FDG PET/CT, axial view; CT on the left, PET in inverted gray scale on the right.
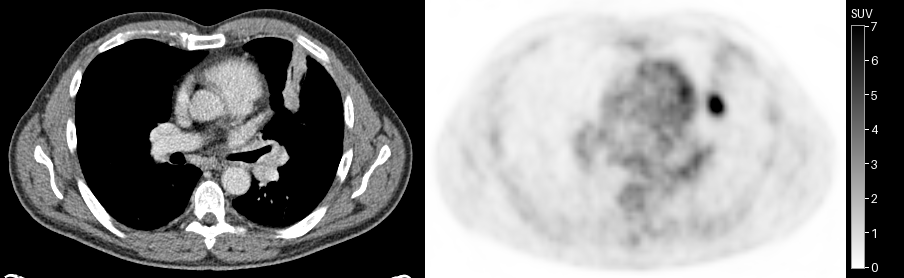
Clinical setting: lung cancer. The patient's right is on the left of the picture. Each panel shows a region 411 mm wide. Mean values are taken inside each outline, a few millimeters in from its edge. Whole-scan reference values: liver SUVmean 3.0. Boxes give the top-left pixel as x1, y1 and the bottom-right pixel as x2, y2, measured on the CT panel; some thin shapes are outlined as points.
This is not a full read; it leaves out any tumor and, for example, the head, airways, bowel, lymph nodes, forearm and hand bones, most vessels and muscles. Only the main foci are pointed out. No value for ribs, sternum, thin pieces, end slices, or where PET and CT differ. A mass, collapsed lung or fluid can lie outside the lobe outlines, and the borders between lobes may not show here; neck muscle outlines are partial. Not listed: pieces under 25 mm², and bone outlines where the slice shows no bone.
Thoracic level.
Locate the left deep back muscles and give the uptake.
At x1=216 y1=236 x2=258 y2=255; SUVmean about 1.1.
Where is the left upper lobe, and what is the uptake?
At x1=244 y1=39 x2=343 y2=179; SUVmean about 0.8, well below the liver.
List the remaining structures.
Vertebrae (parts of two levels): x1=187 y1=182 x2=246 y2=238 and x1=205 y1=239 x2=213 y2=247; SUVmean about 2.8
Left lower lobe: x1=233 y1=172 x2=332 y2=227; SUVmean about 1.1, well below the liver
Right lower lobe: x1=93 y1=163 x2=201 y2=230; SUVmean about 0.9, well below the liver
Right atrium: x1=174 y1=80 x2=189 y2=110; SUVmean about 2.1, below the liver
Aorta: x1=190 y1=89 x2=223 y2=119 and x1=221 y1=166 x2=250 y2=195; SUVmean about 2.5, below the liver
Right scapula: outline 38,146 52,163 54,183 62,196 61,198 56,195 51,186 48,167 35,158 34,153
Left ribs: x1=299 y1=37 x2=327 y2=59 and x1=345 y1=99 x2=352 y2=127 and x1=338 y1=151 x2=350 y2=181 and outline 321,209 324,209 323,215 301,235 290,238 276,236
Right ribs: x1=99 y1=34 x2=122 y2=51 and x1=70 y1=72 x2=79 y2=96 and x1=67 y1=122 x2=76 y2=151 and outline 79,183 83,183 89,189 109,216 110,224 124,236 117,235 97,219 85,201
Right upper lobe: x1=76 y1=39 x2=206 y2=193; SUVmean about 0.6, well below the liver
Main pulmonary artery: x1=204 y1=59 x2=261 y2=115; SUVmean about 3.2, similar to the liver
Right middle lobe: x1=147 y1=100 x2=169 y2=121
Right deep back muscles: x1=161 y1=234 x2=204 y2=255; SUVmean about 1.1
Sternum: x1=188 y1=34 x2=224 y2=49
Pulmonary artery: x1=159 y1=134 x2=201 y2=151 and x1=268 y1=163 x2=276 y2=178; SUVmean about 2.1, below the liver
Left scapula: outline 384,146 389,149 388,157 371,171 364,190 353,197 353,194 361,186 364,175
Focal uptake in the left lung field, in or next to the left upper lobe, at x1=283 y1=94 x2=298 y2=115: peak over SUV 7, where the scale ends.